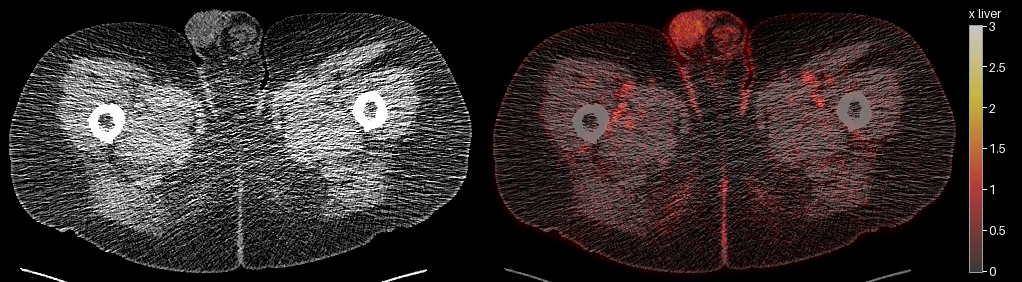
18F-FDG PET/CT, axial view; left: CT; right: fused PET/CT.
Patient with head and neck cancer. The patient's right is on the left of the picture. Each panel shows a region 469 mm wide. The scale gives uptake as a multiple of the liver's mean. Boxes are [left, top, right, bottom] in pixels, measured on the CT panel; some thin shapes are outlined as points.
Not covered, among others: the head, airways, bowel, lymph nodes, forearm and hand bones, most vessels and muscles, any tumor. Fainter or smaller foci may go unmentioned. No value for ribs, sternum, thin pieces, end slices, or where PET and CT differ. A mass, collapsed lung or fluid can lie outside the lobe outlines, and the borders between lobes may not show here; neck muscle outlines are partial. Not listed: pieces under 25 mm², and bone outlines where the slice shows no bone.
Upper thighs.
On this slice:
Left gluteus maximus: [330, 155, 386, 212]; mean uptake 0.2 times the liver's
Right gluteus maximus: [91, 167, 161, 228]; mean uptake 0.2 times the liver's
Left femur: [352, 90, 387, 130]; mean uptake 0.1 times the liver's
Right femur: [88, 104, 124, 142]; mean uptake 0.1 times the liver's